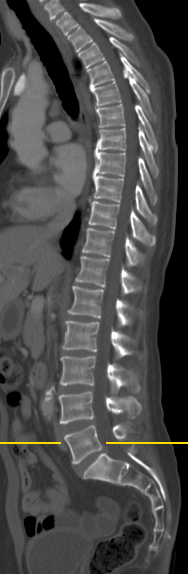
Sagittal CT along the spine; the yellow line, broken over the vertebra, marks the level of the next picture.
The line crosses the L5 vertebral body.
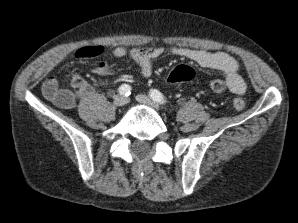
CT, axial slice, soft-tissue window.
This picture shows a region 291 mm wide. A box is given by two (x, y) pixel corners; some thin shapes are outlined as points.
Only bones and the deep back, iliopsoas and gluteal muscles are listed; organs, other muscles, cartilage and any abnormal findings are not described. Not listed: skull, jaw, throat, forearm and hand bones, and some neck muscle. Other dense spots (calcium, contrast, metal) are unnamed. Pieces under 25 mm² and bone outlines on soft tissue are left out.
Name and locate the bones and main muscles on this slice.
| Structure | Location |
|---|---|
| L5 vertebra | (103, 106)-(165, 139) and (114, 143)-(130, 160) and (154, 151)-(169, 162) |
| left ilium | outline (271, 86) (278, 90) (279, 102) (256, 116) (225, 128) (205, 149) (198, 167) (199, 177) (192, 191) (186, 194) (182, 183) (182, 161) (190, 151) (191, 141) (215, 135) (223, 127) (252, 114) |
| right ilium | outline (26, 90) (46, 109) (89, 138) (93, 163) (89, 178) (82, 177) (69, 135) (55, 120) (28, 102) |
| sacrum | (174, 138)-(190, 156) and (160, 144)-(172, 156) |
| left deep back muscles | (145, 168)-(179, 199) |
| right deep back muscles | (94, 151)-(135, 194) |
| left gluteus medius | outline (270, 109) (275, 109) (275, 119) (255, 143) (218, 168) (210, 171) (203, 168) (206, 155) (219, 138) |
| right gluteus medius | outline (34, 112) (50, 118) (61, 127) (72, 143) (73, 157) (66, 154) (59, 141) (34, 117) |
| left psoas | (176, 101)-(205, 128) |
| left iliacus | outline (253, 107) (249, 113) (239, 119) (220, 126) (210, 133) (199, 134) (200, 129) (214, 118) (241, 114) |
| right psoas | (77, 94)-(115, 123) |
| right iliacus | (56, 112)-(75, 125) |